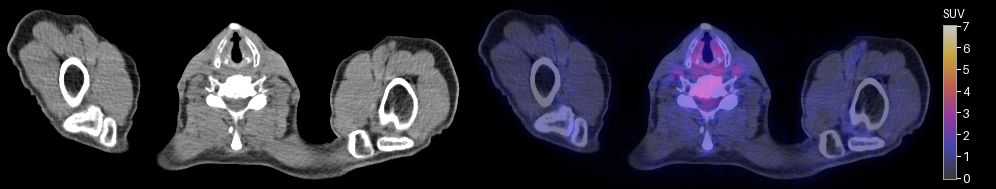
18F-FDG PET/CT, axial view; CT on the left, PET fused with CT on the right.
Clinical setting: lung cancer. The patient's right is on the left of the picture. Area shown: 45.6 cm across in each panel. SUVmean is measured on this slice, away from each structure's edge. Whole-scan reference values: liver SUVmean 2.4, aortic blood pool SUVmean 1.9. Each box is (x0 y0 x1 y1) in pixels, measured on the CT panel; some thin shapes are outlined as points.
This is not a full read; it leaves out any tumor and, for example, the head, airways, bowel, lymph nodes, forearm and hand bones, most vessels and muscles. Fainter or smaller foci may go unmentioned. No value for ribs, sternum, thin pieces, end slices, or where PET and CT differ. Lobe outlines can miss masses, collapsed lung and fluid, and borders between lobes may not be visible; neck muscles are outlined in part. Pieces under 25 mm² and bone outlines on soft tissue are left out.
Lower neck.
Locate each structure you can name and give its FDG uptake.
Left deep back muscles (part) (244 116 269 143): SUVmean about 0.9. The right deep back muscles (part) are at (202 116 226 140), SUVmean about 1.0. Left clavicle (348 130 371 156): SUVmean about 0.4. Right clavicle, (100 118 116 145), SUVmean about 0.8. The left humerus is at (378 78 417 134), SUVmean about 0.4. Right humerus (60 57 88 110): SUVmean about 0.4. Left scapula (377 132 412 151): SUVmean about 0.9. The right scapula is at (64 105 103 135), SUVmean about 0.9. Cervical vertebrae (parts of two levels) (205 76 266 97) and (248 95 266 105) and (207 98 224 108) and (248 103 264 108) and (232 135 240 148): SUVmean about 2.7.